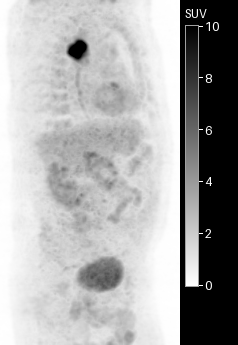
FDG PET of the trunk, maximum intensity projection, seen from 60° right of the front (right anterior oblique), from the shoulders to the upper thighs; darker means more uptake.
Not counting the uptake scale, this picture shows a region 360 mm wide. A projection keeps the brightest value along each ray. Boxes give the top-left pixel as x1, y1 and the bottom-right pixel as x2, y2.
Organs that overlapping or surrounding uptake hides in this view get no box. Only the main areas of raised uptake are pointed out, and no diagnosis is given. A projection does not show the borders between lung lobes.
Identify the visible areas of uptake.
Liver, x1=32 y1=119 x2=146 y2=186, around SUV 3.0 as projected. Left kidney x1=77 y1=146 x2=120 y2=198: SUV up to 5.9 here. Right kidney x1=41 y1=155 x2=91 y2=212: SUV up to 5.8 here. Bladder x1=76 y1=257 x2=124 y2=293: SUV up to 6.9 here.
Increased uptake in the right lung field, in or next to the upper lobe of the right lung covers x1=65 y1=32 x2=90 y2=65 (peak above the display maximum of SUV 10). Focal uptake in the chest, left of the midline, at x1=74 y1=67 x2=81 y2=87: SUV up to 3.7 here.